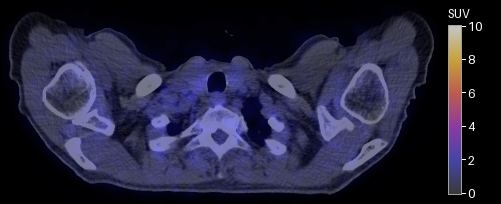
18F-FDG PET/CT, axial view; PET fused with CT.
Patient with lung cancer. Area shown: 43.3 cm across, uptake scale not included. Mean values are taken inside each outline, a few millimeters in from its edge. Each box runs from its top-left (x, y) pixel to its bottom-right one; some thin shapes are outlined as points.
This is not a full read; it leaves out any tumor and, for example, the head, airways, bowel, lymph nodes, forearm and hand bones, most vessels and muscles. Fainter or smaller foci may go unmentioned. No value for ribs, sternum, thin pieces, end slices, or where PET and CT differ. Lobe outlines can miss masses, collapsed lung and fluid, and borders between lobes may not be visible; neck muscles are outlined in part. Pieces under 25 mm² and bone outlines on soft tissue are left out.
Lower neck and top of the chest.
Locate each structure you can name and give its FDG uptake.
[{"structure": "upper lobe of the left lung", "location": "(242, 99) to (269, 141)"}, {"structure": "upper lobe of the right lung", "location": "(169, 126) to (174, 134)"}, {"structure": "left lobe of the thyroid", "location": "(227, 75) to (239, 90)"}, {"structure": "right lobe of the thyroid", "location": "(191, 75) to (206, 95)"}, {"structure": "left paraspinal muscles", "location": "(224, 152) to (254, 177)", "uptake": "mean SUV 0.9"}, {"structure": "right paraspinal muscles", "location": "(182, 149) to (212, 175)", "uptake": "mean SUV 1.2"}, {"structure": "left clavicle", "location": "(269, 75) to (297, 99)", "uptake": "mean SUV 0.6"}, {"structure": "right clavicle", "location": "(135, 75) to (160, 98)", "uptake": "mean SUV 0.4"}, {"structure": "left humerus", "location": "(341, 62) to (388, 123)", "uptake": "mean SUV 0.7"}, {"structure": "right humerus", "location": "(43, 62) to (95, 119)", "uptake": "mean SUV 0.8"}, {"structure": "left scapula", "location": "(318, 106) to (353, 139) and outline (376, 138) (383, 139) (386, 144) (357, 166) (351, 169) (344, 168) (365, 144)", "uptake": "mean SUV 1.0"}, {"structure": "right scapula", "location": "(72, 109) to (114, 134) and (63, 138) to (94, 168)", "uptake": "mean SUV 1.2"}, {"structure": "vertebrae (parts of two levels)", "location": "(202, 106) to (237, 129) and (184, 126) to (251, 152)", "uptake": "mean SUV 1.5"}, {"structure": "right ribs", "location": "(152, 116) to (169, 126) and outline (197, 121) (199, 129) (196, 132) (178, 139) (169, 148) (158, 151) (150, 146) (150, 141) (167, 136) (178, 136)"}, {"structure": "left ribs", "location": "(269, 118) to (283, 131) and (239, 119) to (246, 130) and (265, 139) to (284, 154)"}]